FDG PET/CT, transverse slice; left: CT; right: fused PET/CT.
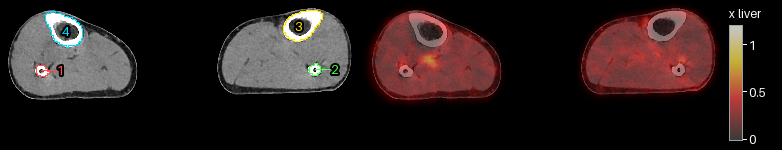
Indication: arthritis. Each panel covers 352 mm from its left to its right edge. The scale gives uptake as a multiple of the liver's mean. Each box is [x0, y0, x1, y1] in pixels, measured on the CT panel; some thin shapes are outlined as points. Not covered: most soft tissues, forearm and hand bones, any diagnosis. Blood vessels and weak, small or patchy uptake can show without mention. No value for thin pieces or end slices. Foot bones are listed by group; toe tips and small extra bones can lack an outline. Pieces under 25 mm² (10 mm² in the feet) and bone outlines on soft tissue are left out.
Lower legs.
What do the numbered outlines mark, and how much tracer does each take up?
1: right fibula
2: left fibula
3: left tibia, mean uptake 0.1 times the liver's
4: right tibia, mean uptake 0.1 times the liver's